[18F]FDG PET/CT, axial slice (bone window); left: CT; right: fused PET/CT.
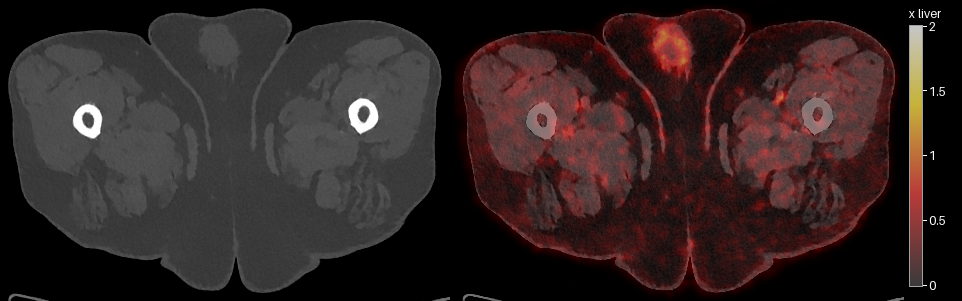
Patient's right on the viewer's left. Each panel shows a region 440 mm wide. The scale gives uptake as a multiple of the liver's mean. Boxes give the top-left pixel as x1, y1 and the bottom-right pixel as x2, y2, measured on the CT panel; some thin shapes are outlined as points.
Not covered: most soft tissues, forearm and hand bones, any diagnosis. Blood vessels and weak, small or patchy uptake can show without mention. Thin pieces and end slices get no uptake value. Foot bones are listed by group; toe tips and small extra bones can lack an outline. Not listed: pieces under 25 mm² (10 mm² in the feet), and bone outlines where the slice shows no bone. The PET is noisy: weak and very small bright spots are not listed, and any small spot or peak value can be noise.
The slice passes through the thighs.
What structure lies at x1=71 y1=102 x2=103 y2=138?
Right femur, mean uptake 0.2 times the liver's.
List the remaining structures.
Left femur: x1=348 y1=96 x2=379 y2=134; mean uptake 0.2 times the liver's